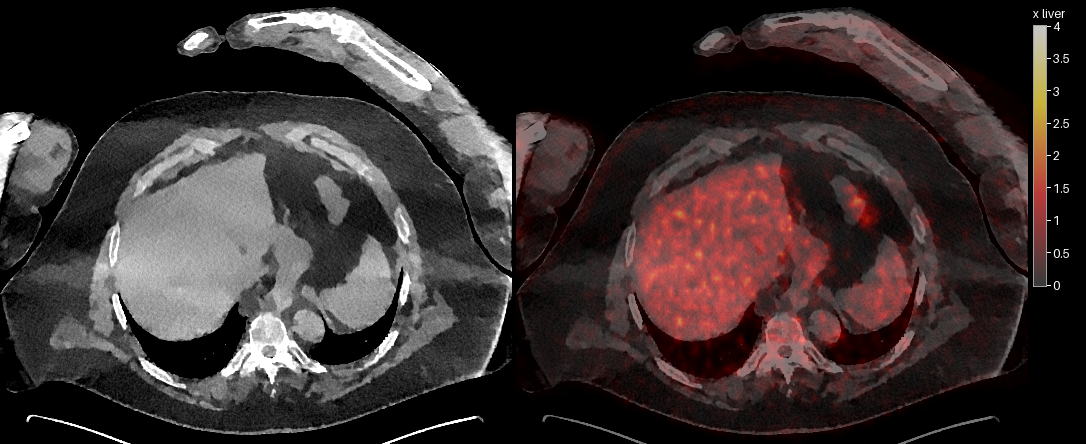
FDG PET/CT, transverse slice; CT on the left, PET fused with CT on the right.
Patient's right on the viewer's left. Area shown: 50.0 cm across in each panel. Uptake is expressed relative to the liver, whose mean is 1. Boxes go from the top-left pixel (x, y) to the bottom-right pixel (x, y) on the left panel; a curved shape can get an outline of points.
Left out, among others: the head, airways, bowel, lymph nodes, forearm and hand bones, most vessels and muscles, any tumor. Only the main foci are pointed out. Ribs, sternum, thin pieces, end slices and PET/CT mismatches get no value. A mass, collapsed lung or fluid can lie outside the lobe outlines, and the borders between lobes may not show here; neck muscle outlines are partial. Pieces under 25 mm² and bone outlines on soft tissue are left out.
Lower chest and upper abdomen.
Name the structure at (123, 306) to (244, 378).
Right lower lobe, mean uptake 0.3 times the liver's.
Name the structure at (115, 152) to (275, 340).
Liver, here 1.0 times the whole liver's mean.
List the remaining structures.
Spleen: (321, 235) to (395, 328); mean uptake 0.7 times the liver's
Inferior vena cava: (235, 276) to (246, 288)
Vertebrae (parts of two levels): (239, 313) to (300, 377) and (261, 365) to (278, 383); mean uptake 0.7 times the liver's
Left ribs: (395, 208) to (408, 241) and (400, 273) to (410, 304) and (365, 330) to (397, 366) and outline (294, 345) (308, 359) (322, 365) (326, 371) (317, 372) (304, 366) (292, 352)
Right deep back muscles: (209, 371) to (265, 398); mean uptake 0.3 times the liver's
Aorta: (295, 309) to (324, 341); mean uptake 0.6 times the liver's
Stomach: (272, 223) to (312, 281); mean uptake 0.8 times the liver's; in or next to it: peak uptake 2.1 times the liver's mean
Right ribs: (109, 224) to (119, 264) and (112, 294) to (125, 327) and (221, 345) to (247, 376) and outline (138, 357) (142, 357) (149, 364) (168, 374) (172, 381) (183, 384) (185, 387) (174, 386) (152, 375) (144, 369)
Left deep back muscles: (278, 370) to (333, 393); mean uptake 0.3 times the liver's
Left lower lobe: outline (401, 278) (392, 324) (378, 346) (349, 363) (327, 364) (312, 357) (310, 350) (324, 340) (327, 329) (333, 335) (347, 336) (374, 327) (393, 305); mean uptake 0.3 times the liver's